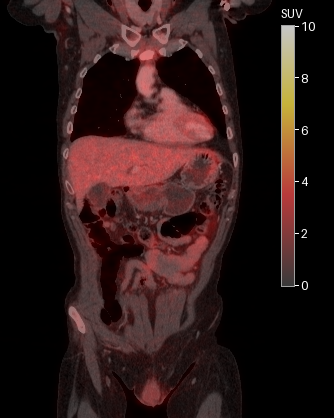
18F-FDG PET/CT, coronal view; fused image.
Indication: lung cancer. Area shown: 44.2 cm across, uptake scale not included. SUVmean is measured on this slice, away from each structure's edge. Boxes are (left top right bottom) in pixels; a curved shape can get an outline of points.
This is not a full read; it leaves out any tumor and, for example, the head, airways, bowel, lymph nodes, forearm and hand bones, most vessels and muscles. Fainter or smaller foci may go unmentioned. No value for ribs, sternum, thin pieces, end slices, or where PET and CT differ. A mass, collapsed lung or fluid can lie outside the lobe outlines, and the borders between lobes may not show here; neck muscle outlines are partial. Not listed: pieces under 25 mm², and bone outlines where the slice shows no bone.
The plane lies in the front part of the trunk.
[{"structure": "gallbladder", "location": "(87 182 110 208)", "uptake": "mean SUV 1.3"}, {"structure": "liver", "location": "(67 136 197 211)", "uptake": "mean SUV 2.7"}, {"structure": "middle lobe of the right lung", "location": "(71 96 131 138)", "uptake": "mean SUV 0.5"}, {"structure": "upper lobe of the left lung", "location": "(156 47 225 136)", "uptake": "mean SUV 0.4"}, {"structure": "upper lobe of the right lung", "location": "(81 53 139 99)", "uptake": "mean SUV 0.4"}, {"structure": "stomach with its contents", "location": "(126 149 218 215)", "uptake": "mean SUV 1.4"}, {"structure": "left lobe of the thyroid", "location": "(145 0 161 22)"}, {"structure": "right lobe of the thyroid", "location": "(125 0 144 24)", "uptake": "mean SUV 1.4"}, {"structure": "heart muscle", "location": "(178 109 213 141)", "uptake": "mean SUV 2.6"}, {"structure": "right atrium", "location": "(124 100 142 132)", "uptake": "mean SUV 1.4"}, {"structure": "left ventricle", "location": "(191 118 209 138)", "uptake": "mean SUV 2.4"}, {"structure": "right ventricle", "location": "(142 94 196 145)", "uptake": "mean SUV 2.2"}, {"structure": "aorta", "location": "(136 64 153 98)", "uptake": "mean SUV 2.3"}, {"structure": "portal or splenic vein", "location": "(130 166 141 172)"}, {"structure": "pulmonary artery", "location": "(159 87 174 95)"}, {"structure": "right iliac bone", "location": "(68 306 84 332)", "uptake": "mean SUV 1.6"}, {"structure": "left clavicle", "location": "(153 23 169 44)", "uptake": "mean SUV 1.6"}, {"structure": "right clavicle", "location": "(121 25 139 46)", "uptake": "mean SUV 1.6"}, {"structure": "sternum", "location": "(157 46 164 55) and (131 48 136 55)"}, {"structure": "right ribs", "location": "(109 44 117 52) and (93 54 100 61) and (79 67 86 76) and (76 88 80 97) and (71 106 76 112) and (67 122 72 132) and (63 149 67 157) and (65 181 73 193)"}, {"structure": "left ribs", "location": "(179 39 186 46) and (195 49 201 57) and (208 66 214 73) and (216 83 221 93) and (222 105 226 113) and (226 127 231 138) and (233 152 237 166)"}]